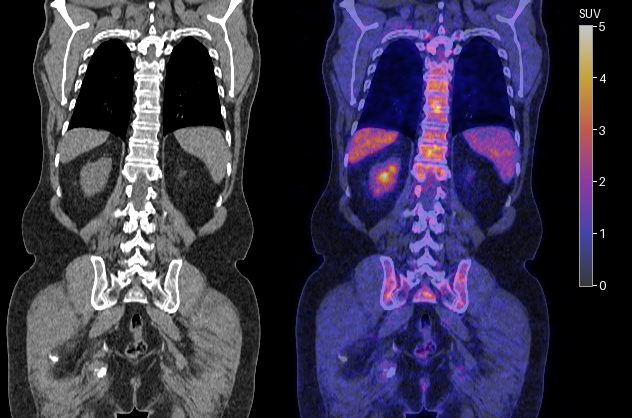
[18F]FDG PET/CT, coronal reformat; left: CT; right: fused PET/CT.
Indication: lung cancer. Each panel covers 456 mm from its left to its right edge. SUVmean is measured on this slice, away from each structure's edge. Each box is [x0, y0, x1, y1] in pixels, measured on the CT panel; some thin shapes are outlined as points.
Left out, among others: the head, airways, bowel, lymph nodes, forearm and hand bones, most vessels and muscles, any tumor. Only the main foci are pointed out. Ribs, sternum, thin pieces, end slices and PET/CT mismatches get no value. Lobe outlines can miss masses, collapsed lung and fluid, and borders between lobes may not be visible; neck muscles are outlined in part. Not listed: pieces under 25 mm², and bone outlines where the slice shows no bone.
The plane lies in the back part of the trunk.
On this slice:
Right kidney: [80, 157, 111, 196]; SUVmean 2.9
Liver: [60, 129, 107, 162]; SUVmean 2.7
Left lower lobe: [164, 37, 224, 134]; SUVmean 0.6
Right lower lobe: [68, 49, 133, 138]; SUVmean 0.6
Right upper lobe: [91, 39, 126, 59]; SUVmean 0.7
Spleen: [174, 127, 227, 183]; SUVmean 1.9
Left deep back muscles: [148, 217, 178, 261] and [155, 7, 174, 35]; SUVmean 0.8
Right deep back muscles: [98, 229, 126, 267] and [127, 9, 149, 35]; SUVmean 0.8
Left gluteus maximus: [170, 291, 238, 417]; SUVmean 0.7
Right gluteus maximus: [29, 283, 86, 417]; SUVmean 0.7
Left gluteus medius: [179, 262, 205, 305]; SUVmean 0.8
Right gluteus medius: [66, 255, 93, 306]; SUVmean 0.8
Right psoas: [108, 184, 121, 209]
Left ilium: [164, 259, 181, 312]; SUVmean 1.9
Right ilium: [90, 255, 106, 308]; SUVmean 1.9
Right ischium: [97, 367, 105, 376]
Sacrum: [104, 274, 130, 306] and [142, 277, 166, 308] and [123, 289, 145, 303]; SUVmean 1.6
Right femur: [50, 356, 56, 361]
Left scapula: outline 230,0 241,0 224,22 232,56 232,95 229,95 231,66 225,34 222,26 217,21 207,20 209,13 212,17 217,17 218,19 222,17 229,6; SUVmean 1.1
Right scapula: outline 54,0 64,0 66,12 76,26 88,22 87,27 82,27 73,34 67,49 63,82 63,95 66,99 64,104 61,102 63,62 67,43 72,32 59,11 51,5; SUVmean 0.9
Vertebrae (parts of 17 levels): [150, 2, 153, 8] and [150, 15, 152, 21] and [150, 26, 155, 35] and [131, 30, 139, 38] and [139, 30, 172, 46] and [138, 45, 147, 55] and [156, 45, 161, 57] and [137, 62, 160, 78] and [135, 79, 159, 93] and [135, 94, 159, 108] and [132, 109, 159, 126] and [129, 126, 158, 143] and [126, 142, 157, 162] and [124, 163, 158, 181] and [126, 186, 130, 196] and [146, 187, 156, 198] and [114, 201, 154, 233] and [123, 221, 127, 231] and [150, 223, 154, 231] and [125, 231, 149, 250] and [120, 244, 123, 250] and [124, 249, 145, 265] and [121, 264, 151, 278]; SUVmean 2.5
Right ribs: [93, 30, 129, 42] and [128, 43, 135, 50] and [84, 49, 92, 59] and [135, 56, 139, 66] and [79, 66, 86, 74] and [134, 75, 136, 80] and [74, 81, 81, 91] and [70, 99, 74, 110] and [62, 122, 67, 134] and [54, 154, 58, 166] and [56, 186, 59, 196]
Left ribs: [173, 28, 210, 40] and [164, 45, 171, 53] and [209, 49, 217, 59] and [160, 58, 163, 68] and [214, 67, 220, 78] and [218, 86, 222, 96] and [221, 107, 224, 117] and [226, 131, 229, 145] and [227, 163, 230, 175] and [157, 171, 160, 177] and [216, 195, 221, 205]
On PET there is increased uptake at [92, 172, 97, 181], in or next to the right kidney (peak above SUV 5, the top of the scale).